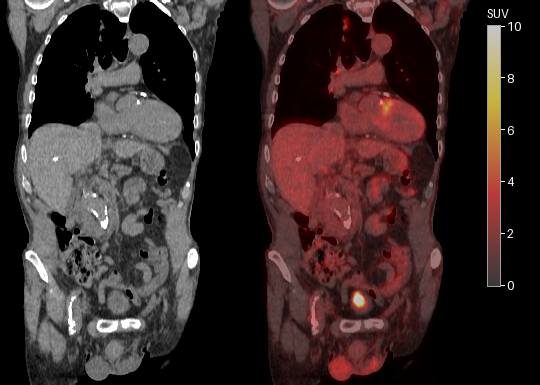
FDG PET/CT, coronal slice; CT on the left, PET fused with CT on the right.
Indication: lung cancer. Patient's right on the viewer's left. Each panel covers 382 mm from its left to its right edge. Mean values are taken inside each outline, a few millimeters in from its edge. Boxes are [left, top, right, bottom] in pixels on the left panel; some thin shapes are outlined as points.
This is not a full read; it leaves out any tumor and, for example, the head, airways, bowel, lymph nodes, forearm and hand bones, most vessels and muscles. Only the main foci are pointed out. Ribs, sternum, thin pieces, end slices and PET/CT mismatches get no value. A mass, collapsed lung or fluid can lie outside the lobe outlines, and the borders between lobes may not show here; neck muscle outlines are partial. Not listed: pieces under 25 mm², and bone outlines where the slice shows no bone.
The plane lies in the middle of the trunk.
Outlined structures:
Urinary bladder: [108, 292, 127, 314]; peak over SUV 10, where the scale ends
Gallbladder: [67, 197, 72, 210]
Liver: [27, 123, 101, 213] and [112, 141, 150, 157]; SUVmean about 2.5
Left lower lobe: [191, 151, 193, 155]
Right lower lobe: [29, 93, 86, 134]; SUVmean about 0.5
Right middle lobe: [35, 76, 92, 117]; SUVmean about 0.4
Left upper lobe: [130, 2, 195, 152]; SUVmean about 0.4
Right upper lobe: [37, 5, 125, 82]; SUVmean about 0.4
Pancreas: [111, 163, 130, 178] and [93, 179, 108, 194]; SUVmean about 1.8
Stomach: [139, 149, 163, 175]; SUVmean about 2.1
Myocardium: outline 141,98 162,100 171,105 179,114 181,131 174,140 158,143 157,141 141,138 131,131 124,116 129,116 136,121 147,134 161,139 170,137 177,129 177,121 164,106 160,104 141,106 138,103; SUVmean about 2.7
Left atrium: [109, 93, 115, 99]
Right atrium: [94, 102, 122, 133]; SUVmean about 2.0
Left ventricle: [124, 102, 176, 138]; SUVmean about 2.4
Right ventricle: [120, 120, 133, 134]
Aorta: [83, 192, 107, 226] and [130, 35, 148, 52] and [116, 97, 127, 108]; SUVmean about 2.0
Left external iliac or femoral artery: [164, 301, 166, 310]
Right external iliac or femoral artery: [67, 290, 78, 333]
Right external iliac or femoral vein: [72, 299, 81, 328]; SUVmean about 1.6
Inferior vena cava: [83, 121, 99, 134]; SUVmean about 1.9
Portal and splenic vein: [95, 176, 99, 180]
Pulmonary artery: [91, 63, 139, 85]; SUVmean about 2.0
Right gluteus minimus: [32, 269, 38, 289]
Left iliopsoas: [177, 274, 180, 294]
Right iliopsoas: [47, 278, 65, 321]; SUVmean about 0.8
Left ilium: [188, 248, 196, 268]; SUVmean about 1.2
Left pubic bone near the pubic tubercle: [121, 320, 139, 328]
Right ilium: outline 29,250 33,251 42,265 46,282 42,279 35,265 25,256 26,251; SUVmean about 1.1
Right pubic bone near the pubic tubercle: [97, 320, 116, 331]; SUVmean about 1.2
Left clavicle: [161, 0, 169, 3]
Right humerus: [24, 0, 53, 10]; SUVmean about 0.8
Right scapula: [64, 0, 68, 1]
Vertebra: [112, 4, 130, 20]; SUVmean about 1.8
Right ribs: [104, 2, 109, 8] and [57, 16, 66, 25] and [45, 35, 49, 45] and [36, 54, 41, 64] and [32, 76, 36, 83] and [29, 91, 33, 103] and [25, 114, 30, 127] and [21, 146, 25, 162] and [22, 178, 27, 184]
Left ribs: outline 149,0 157,0 158,2 162,2 166,10 170,14 169,17 and [132, 0, 135, 3] and [178, 26, 185, 34] and [192, 51, 196, 61] and [194, 74, 198, 82] and [194, 93, 198, 104] and [193, 116, 197, 127] and [194, 141, 198, 155]